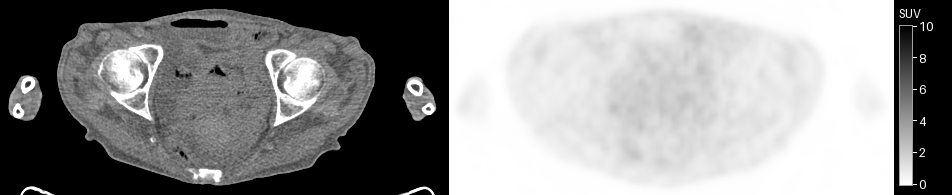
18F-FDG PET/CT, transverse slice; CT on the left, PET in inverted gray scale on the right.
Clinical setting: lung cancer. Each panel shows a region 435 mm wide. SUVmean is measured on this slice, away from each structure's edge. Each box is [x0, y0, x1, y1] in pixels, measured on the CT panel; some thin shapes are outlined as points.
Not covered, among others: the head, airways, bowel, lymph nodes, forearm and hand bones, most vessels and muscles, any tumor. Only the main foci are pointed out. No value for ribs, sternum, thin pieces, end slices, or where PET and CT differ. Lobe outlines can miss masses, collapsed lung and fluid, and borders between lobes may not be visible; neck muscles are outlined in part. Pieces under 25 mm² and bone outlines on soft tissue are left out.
The slice passes through the pelvis.
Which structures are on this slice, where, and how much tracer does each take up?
Outlined structures:
- Urinary bladder: [157, 92, 201, 114]; peak SUV 2.4 in this picture
- Left external iliac or femoral artery: [290, 33, 300, 43]
- Right femoral artery: [134, 27, 143, 37]
- Left external iliac or femoral vein: [281, 39, 289, 46]
- Right external iliac or femoral vein: [142, 33, 152, 41]
- Left gluteus maximus: outline 333,118 343,119 340,128 310,151 266,168 248,166 253,156 282,139; SUVmean 0.8
- Right gluteus maximus: outline 82,110 106,116 166,150 180,164 180,171 171,171 120,149 88,123; SUVmean 0.8
- Right gluteus medius: [62, 64, 87, 103]; SUVmean 0.7
- Left gluteus minimus: [330, 73, 344, 98]
- Right gluteus minimus: [79, 69, 101, 97]
- Left iliopsoas: [296, 38, 323, 52]; SUVmean 0.8
- Right iliopsoas: [111, 29, 135, 43]
- Left hip bone around the acetabulum: [265, 49, 313, 126]; SUVmean 1.0
- Right hip bone around the acetabulum: [113, 44, 163, 120]; SUVmean 1.1
- Coccyx or lowest sacrum: [193, 169, 221, 180]
- Left femur: [283, 56, 324, 101]; SUVmean 0.8
- Right femur: [97, 49, 143, 93]; SUVmean 0.8